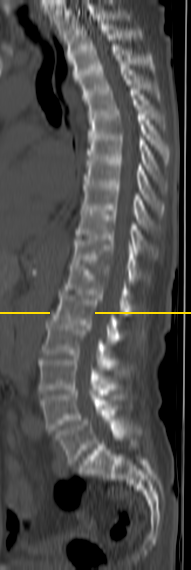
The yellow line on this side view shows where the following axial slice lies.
Level: L1.
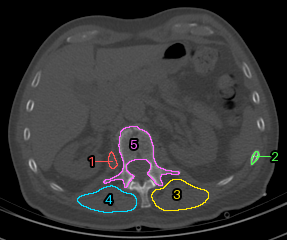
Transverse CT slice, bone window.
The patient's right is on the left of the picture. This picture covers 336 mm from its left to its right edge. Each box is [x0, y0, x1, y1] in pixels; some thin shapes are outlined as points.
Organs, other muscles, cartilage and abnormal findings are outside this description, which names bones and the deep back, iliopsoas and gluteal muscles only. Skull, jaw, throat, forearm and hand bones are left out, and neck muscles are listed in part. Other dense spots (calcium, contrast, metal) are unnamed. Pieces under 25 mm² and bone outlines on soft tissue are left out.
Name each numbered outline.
1: right psoas
2: left 10th rib
3: left deep back muscles
4: right deep back muscles
5: L1 vertebra
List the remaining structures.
Part of T12: [129, 179, 154, 207]
Left 7th rib: [243, 64, 251, 77]
Left 8th rib: [253, 92, 258, 102]
Left 9th rib: [257, 119, 264, 130]
Left 11th rib: [218, 177, 232, 185]
Right 7th rib: [32, 72, 40, 87]
Right 8th rib: [27, 101, 32, 111]
Right 9th rib: [24, 128, 28, 140]
Right 10th rib: [29, 159, 36, 172]
Right 11th rib: [50, 183, 62, 191]
Left psoas: [161, 150, 164, 158]